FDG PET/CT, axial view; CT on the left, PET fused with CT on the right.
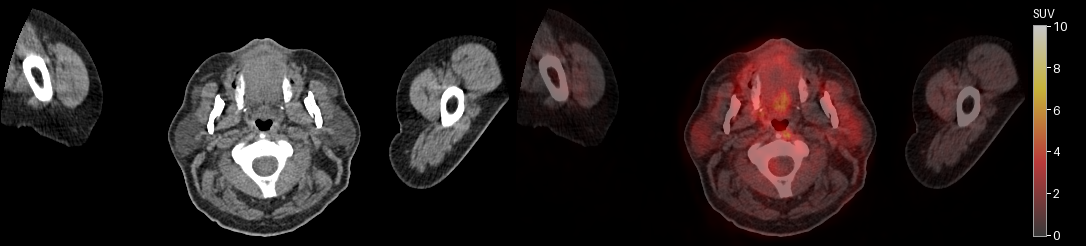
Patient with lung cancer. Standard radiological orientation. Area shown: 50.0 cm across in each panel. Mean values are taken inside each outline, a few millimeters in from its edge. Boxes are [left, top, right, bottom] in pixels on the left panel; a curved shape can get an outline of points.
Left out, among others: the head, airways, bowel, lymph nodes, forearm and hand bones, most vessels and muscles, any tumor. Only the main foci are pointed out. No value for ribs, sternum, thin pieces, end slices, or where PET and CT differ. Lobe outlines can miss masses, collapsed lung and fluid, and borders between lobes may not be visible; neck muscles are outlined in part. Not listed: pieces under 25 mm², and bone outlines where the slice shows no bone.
Level of the upper cervical spine.
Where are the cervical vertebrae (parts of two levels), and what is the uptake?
At [280, 140, 291, 155] and [235, 142, 285, 196] and [232, 144, 242, 158]; SUVmean about 1.7.
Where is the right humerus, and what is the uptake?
At [23, 53, 51, 101]; SUVmean about 0.7.
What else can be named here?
Left humerus: [441, 86, 463, 126]; SUVmean about 0.4
An area of increased uptake lies at the level of the upper neck, near the midline, next to the spine, covering [233, 84, 285, 151]; peak SUV 5.3 in this picture. A focus of increased uptake lies at the level of the upper neck, over 4 cm in front of the spine, at [219, 51, 275, 94]; peak SUV 3.7 in this picture. There is a focus of increased uptake at the level of the upper neck, over 4 cm in front of the spine, left of the midline (peak SUV 3.1 in this picture), at [305, 88, 316, 106]. A focus of increased uptake lies at the level of the upper neck, far left of the midline, at [331, 118, 339, 135]; peak SUV 3.1 in this picture.